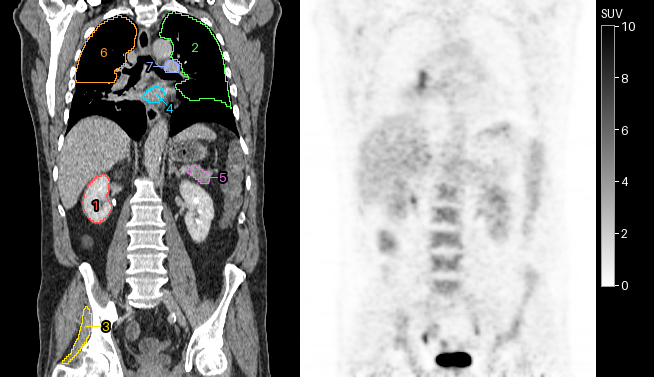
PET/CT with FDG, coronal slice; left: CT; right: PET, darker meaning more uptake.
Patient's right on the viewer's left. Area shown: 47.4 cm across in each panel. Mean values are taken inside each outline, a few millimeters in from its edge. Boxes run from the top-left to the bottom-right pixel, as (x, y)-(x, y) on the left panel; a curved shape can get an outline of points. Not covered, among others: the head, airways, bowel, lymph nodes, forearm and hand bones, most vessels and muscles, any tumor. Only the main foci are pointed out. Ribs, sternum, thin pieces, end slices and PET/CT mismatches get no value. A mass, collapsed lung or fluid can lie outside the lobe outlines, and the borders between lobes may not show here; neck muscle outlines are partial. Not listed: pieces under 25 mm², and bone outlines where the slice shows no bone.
The plane lies in the middle of the trunk.
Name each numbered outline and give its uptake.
1: right kidney, SUVmean 2.4
2: left upper lobe, SUVmean 0.5
3: right gluteus minimus, SUVmean 0.9
4: left atrium
5: pancreas, SUVmean 1.7
6: right upper lobe, SUVmean 0.5
7: pulmonary artery, SUVmean 1.4
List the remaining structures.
Left adrenal gland: (167, 159)-(178, 177)
Right adrenal gland: (118, 146)-(130, 160)
Urinary bladder: (137, 354)-(170, 365); peak above SUV 10, the top of the scale
Left kidney: (179, 182)-(213, 241); SUVmean 2.8
Liver: (59, 116)-(129, 209); SUVmean 2.2
Left lower lobe: (169, 90)-(237, 136); SUVmean 0.5
Right lower lobe: (67, 83)-(145, 138); SUVmean 0.7
Spleen: (176, 124)-(215, 138); SUVmean 2.3
Stomach: (168, 137)-(207, 162); SUVmean 0.9
Aorta: (144, 120)-(166, 179) and (153, 39)-(171, 59); SUVmean 1.9
Left iliac or femoral vein: outline (161, 287) (169, 291) (173, 296) (184, 317) (184, 327) (179, 325) (175, 315) (165, 305) (159, 292); SUVmean 1.6
Portal and splenic vein: (179, 167)-(187, 173)
Left gluteus medius: (235, 283)-(255, 355); SUVmean 0.7
Right gluteus medius: (51, 272)-(82, 367); SUVmean 0.7
Left gluteus minimus: (226, 304)-(241, 359); SUVmean 0.6
Left iliopsoas: outline (165, 210) (169, 214) (190, 264) (197, 299) (202, 302) (206, 298) (215, 298) (223, 283) (225, 283) (225, 292) (221, 303) (199, 327) (195, 327) (186, 316) (171, 284) (167, 265) (168, 246) (165, 241) (165, 231) (167, 230) (167, 223) (164, 220) and (226, 368)-(232, 376); SUVmean 0.8
Right iliopsoas: (92, 204)-(128, 305); SUVmean 0.8
Left hip bone: outline (226, 264) (233, 264) (239, 268) (244, 272) (245, 277) (232, 294) (226, 309) (222, 326) (221, 346) (217, 350) (208, 348) (199, 355) (193, 355) (191, 368) (186, 370) (187, 349) (189, 348) (190, 339) (195, 330) (202, 326) (217, 310) (226, 292); SUVmean 2.0
Right hip bone: outline (82, 263) (87, 263) (89, 266) (92, 278) (90, 290) (95, 303) (98, 304) (99, 308) (103, 309) (108, 304) (111, 306) (113, 320) (109, 328) (109, 337) (116, 353) (122, 376) (107, 376) (110, 370) (109, 364) (100, 355) (89, 355) (82, 350) (91, 335) (93, 323) (92, 309) (85, 292) (84, 279) (79, 269); SUVmean 2.0
Sacrum: (131, 302)-(147, 307)
Right clavicle: (87, 0)-(99, 5)
Left femur: (195, 347)-(226, 374); SUVmean 0.8
Right femur: (52, 353)-(108, 376); SUVmean 0.8
Left humerus: (224, 0)-(254, 14); SUVmean 0.6
Right humerus: (39, 0)-(64, 22); SUVmean 0.5
Left scapula: (222, 4)-(240, 23) and (207, 0)-(214, 5); SUVmean 1.4
Right scapula: outline (78, 0) (83, 0) (86, 7) (81, 12) (78, 10) (73, 11) (59, 45) (53, 81) (53, 113) (51, 115) (46, 97) (46, 83) (51, 59) (51, 30) (48, 23) (60, 16) (66, 4) (70, 4) (74, 8); SUVmean 1.1
Vertebrae (parts of 7 levels): (129, 0)-(136, 3) and (152, 0)-(158, 1) and (135, 6)-(156, 23) and (131, 180)-(160, 200) and (127, 206)-(163, 224) and (127, 231)-(166, 248) and (126, 253)-(165, 273) and (126, 278)-(166, 297); SUVmean 3.6
Right ribs: (104, 8)-(131, 18) and (84, 28)-(93, 37) and (74, 51)-(79, 61) and (70, 68)-(74, 76) and (69, 81)-(73, 89) and (66, 94)-(70, 102) and (64, 109)-(68, 123) and (59, 135)-(62, 149) and (52, 167)-(56, 179) and (59, 206)-(63, 215)
Left ribs: (161, 2)-(186, 12) and (201, 19)-(211, 25) and (216, 34)-(223, 44) and (223, 53)-(228, 61) and (225, 69)-(229, 78) and (230, 84)-(236, 97) and (233, 107)-(238, 119) and (240, 137)-(247, 153) and (247, 176)-(249, 188) and (239, 214)-(243, 222)
On PET there is increased uptake at (192, 195)-(203, 202), in or next to the left kidney (peak SUV 4.9 in this picture). Increased uptake in or close to the right kidney lies at (96, 204)-(100, 207) and (110, 197)-(115, 203); highest among them: peak SUV 6.1 in this picture.
Focal uptake in the chest, right of the midline, next to the right upper lobe, at (114, 69)-(128, 95): peak SUV 6.3 in this picture. Focal uptake in the chest, near the midline, at (142, 83)-(145, 85): peak SUV 3.3 in this picture.
There is increased uptake outside the named organs at (82, 238)-(92, 248), (122, 332)-(127, 342) and (142, 341)-(145, 346) (highest among them: peak SUV 7.8 in this picture).